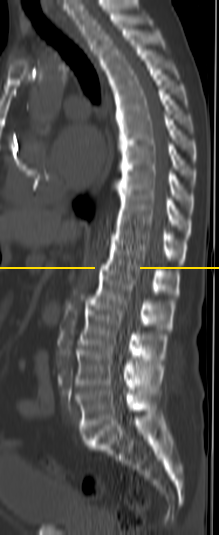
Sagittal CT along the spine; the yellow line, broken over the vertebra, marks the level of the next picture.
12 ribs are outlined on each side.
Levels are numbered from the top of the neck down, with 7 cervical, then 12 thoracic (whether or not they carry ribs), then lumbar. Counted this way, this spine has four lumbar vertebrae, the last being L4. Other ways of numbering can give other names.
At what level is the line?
The slice is at T12.
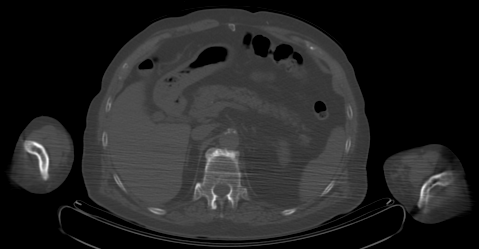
Transverse CT slice, bone window.
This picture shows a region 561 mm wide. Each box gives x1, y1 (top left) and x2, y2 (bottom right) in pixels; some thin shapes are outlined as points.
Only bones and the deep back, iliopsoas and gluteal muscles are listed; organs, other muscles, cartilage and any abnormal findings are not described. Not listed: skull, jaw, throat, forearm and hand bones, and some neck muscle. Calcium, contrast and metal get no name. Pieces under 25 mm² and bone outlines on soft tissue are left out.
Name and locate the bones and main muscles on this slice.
T12 vertebra at x1=202 y1=150 x2=240 y2=208. Left 8th rib: x1=347 y1=106 x2=352 y2=118. Left 9th rib: x1=345 y1=138 x2=350 y2=151. Left 10th rib: x1=322 y1=181 x2=334 y2=195. The left 11th rib is at x1=282 y1=208 x2=295 y2=214. Right 8th rib: x1=106 y1=98 x2=110 y2=111. Right 9th rib: x1=102 y1=132 x2=106 y2=146. Right 10th rib at x1=114 y1=174 x2=125 y2=191. Right 11th rib at x1=148 y1=208 x2=165 y2=214. Right 12th rib at x1=194 y1=184 x2=199 y2=198. The left humerus is at x1=419 y1=173 x2=447 y2=203. Right humerus at x1=19 y1=139 x2=48 y2=179. The left deep back muscles are at x1=227 y1=205 x2=273 y2=223. Right deep back muscles: x1=172 y1=202 x2=215 y2=222.